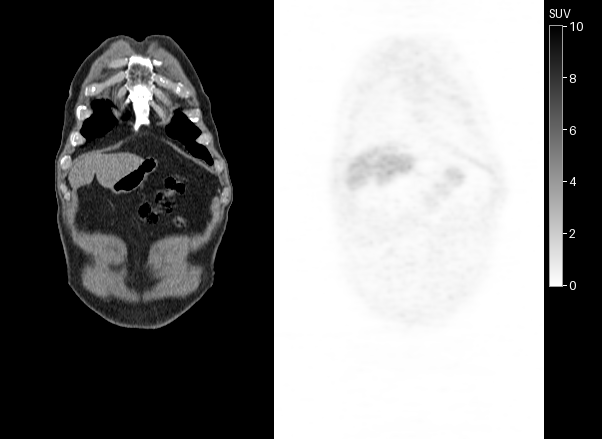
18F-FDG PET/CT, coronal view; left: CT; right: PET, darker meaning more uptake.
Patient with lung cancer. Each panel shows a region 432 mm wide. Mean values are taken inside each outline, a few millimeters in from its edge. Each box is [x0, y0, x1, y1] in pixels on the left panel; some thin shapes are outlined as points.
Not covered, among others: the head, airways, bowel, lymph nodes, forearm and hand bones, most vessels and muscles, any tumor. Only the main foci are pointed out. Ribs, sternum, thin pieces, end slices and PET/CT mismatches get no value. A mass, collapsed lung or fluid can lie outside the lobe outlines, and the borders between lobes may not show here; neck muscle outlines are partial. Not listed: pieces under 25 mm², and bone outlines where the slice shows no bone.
The plane lies in the front part of the trunk.
Liver [67, 152, 143, 188]: SUVmean about 1.9. Right middle lobe, [81, 107, 114, 138], SUVmean about 0.3. Left upper lobe, [166, 114, 211, 162], SUVmean about 0.2. Right upper lobe at [93, 101, 106, 108]. The stomach is at [110, 158, 157, 192], SUVmean about 0.3. The sternum is at [125, 56, 153, 127]. Right ribs at [77, 107, 81, 115] and [70, 135, 74, 143] and [61, 158, 64, 164].